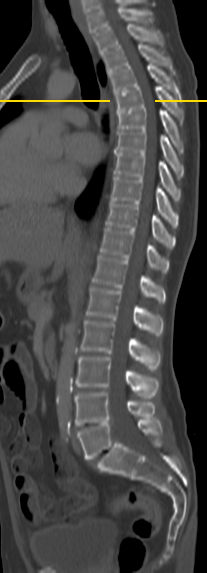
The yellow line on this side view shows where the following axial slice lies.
The slice is at T5.
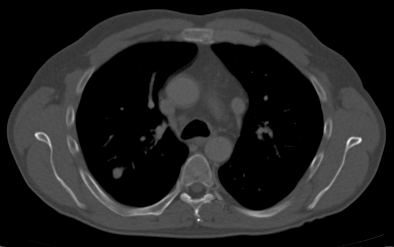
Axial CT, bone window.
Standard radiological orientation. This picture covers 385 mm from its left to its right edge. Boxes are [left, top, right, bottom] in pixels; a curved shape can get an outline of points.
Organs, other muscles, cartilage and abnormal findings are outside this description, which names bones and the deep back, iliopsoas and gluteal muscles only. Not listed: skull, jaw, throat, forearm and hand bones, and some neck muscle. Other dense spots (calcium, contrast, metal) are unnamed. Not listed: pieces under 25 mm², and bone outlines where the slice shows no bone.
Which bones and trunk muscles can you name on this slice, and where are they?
| Structure | Location |
|---|---|
| T5 | [181, 154, 211, 187] and [180, 194, 214, 216] |
| left rib 3 | [311, 75, 325, 100] |
| left rib 4 | [325, 118, 331, 139] |
| left rib 5 | [308, 152, 322, 179] |
| left rib 6 | [235, 203, 287, 216] and [214, 187, 222, 200] |
| right rib 3 | [77, 68, 93, 93] |
| right rib 4 | [66, 108, 73, 127] |
| right rib 5 | [67, 137, 77, 154] |
| right rib 6 | outline 81,169 121,209 147,208 170,194 179,181 181,190 159,214 123,216 92,193 81,177 |
| sternum | [183, 28, 213, 43] |
| left scapula | outline 351,136 358,136 361,141 346,152 343,165 331,185 314,205 309,207 338,170 342,162 346,141 |
| right scapula | outline 38,131 48,136 52,146 52,162 55,171 82,206 56,178 50,162 50,149 34,134 |
| left paraspinal muscles | [201, 203, 230, 222] |
| right paraspinal muscles | [164, 203, 191, 222] |